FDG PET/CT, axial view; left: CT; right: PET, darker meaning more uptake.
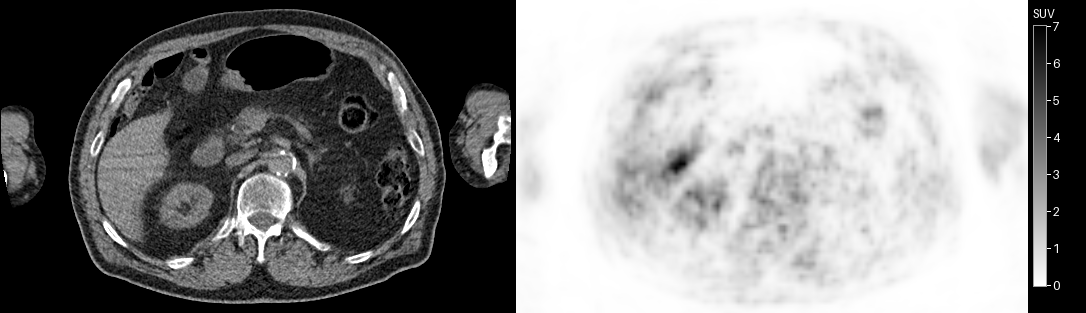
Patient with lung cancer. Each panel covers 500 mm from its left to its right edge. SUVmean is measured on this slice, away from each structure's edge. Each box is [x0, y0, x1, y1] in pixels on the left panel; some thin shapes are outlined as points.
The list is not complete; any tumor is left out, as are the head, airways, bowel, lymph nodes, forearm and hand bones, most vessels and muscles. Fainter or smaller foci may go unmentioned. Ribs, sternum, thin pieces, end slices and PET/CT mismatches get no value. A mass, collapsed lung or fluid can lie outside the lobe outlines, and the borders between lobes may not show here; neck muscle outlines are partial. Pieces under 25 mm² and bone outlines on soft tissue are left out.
The slice passes through the abdomen.
Anatomy and uptake:
- Left adrenal gland: [304, 145, 327, 166]
- Left kidney: [340, 185, 353, 203]
- Right kidney: [160, 182, 213, 229]; SUVmean 2.6
- Liver: [97, 110, 170, 240]; SUVmean 1.9 outside the focus
- Pancreas: [229, 107, 271, 143]; SUVmean 0.7
- Stomach: [224, 34, 333, 92]; SUVmean 0.1
- Aorta: [268, 150, 294, 175]; SUVmean 1.6
- Inferior vena cava: [224, 151, 250, 166]
- Portal and splenic vein: [275, 114, 310, 138] and [251, 114, 271, 130]
- Left deep back muscles: [268, 239, 340, 283]; SUVmean 1.2
- Right deep back muscles: [180, 241, 253, 286]; SUVmean 0.9
- Left humerus: [482, 116, 509, 176]; SUVmean 0.8
- Vertebra: [237, 174, 291, 261]; SUVmean 2.1
- Right ribs: [91, 131, 102, 155] and [103, 221, 125, 246] and [212, 228, 223, 240] and [167, 257, 191, 267]
- Left ribs: [408, 131, 422, 153] and [403, 200, 419, 232] and [295, 230, 328, 250] and [346, 251, 371, 263]
Focal uptake over the liver, at [150, 152, 174, 174]: peak SUV 6.9 in this picture.